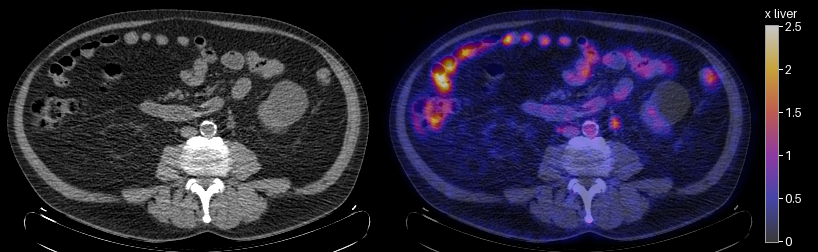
[18F]FDG PET/CT, axial view; CT on the left, PET fused with CT on the right.
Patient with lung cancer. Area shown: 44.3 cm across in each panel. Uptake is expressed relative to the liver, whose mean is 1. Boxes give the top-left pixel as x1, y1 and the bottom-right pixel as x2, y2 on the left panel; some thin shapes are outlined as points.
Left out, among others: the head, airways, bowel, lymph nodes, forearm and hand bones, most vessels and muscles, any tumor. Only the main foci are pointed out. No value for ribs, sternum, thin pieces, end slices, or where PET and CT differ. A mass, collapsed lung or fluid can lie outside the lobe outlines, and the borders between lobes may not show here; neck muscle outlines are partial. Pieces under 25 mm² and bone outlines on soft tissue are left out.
Abdomen.
On this slice:
- Left kidney: x1=259 y1=103 x2=298 y2=129
- Aorta: x1=200 y1=121 x2=216 y2=134
- IVC: x1=181 y1=126 x2=196 y2=137
- Left paraspinal muscles: x1=212 y1=188 x2=262 y2=227; about 0.3 x liver
- Right paraspinal muscles: x1=150 y1=193 x2=200 y2=226; about 0.3 x liver
- Left psoas muscle: x1=229 y1=142 x2=257 y2=178; about 0.3 x liver
- Right psoas muscle: x1=158 y1=146 x2=179 y2=180; about 0.3 x liver
- Vertebrae (parts of two levels): x1=185 y1=137 x2=226 y2=156 and x1=185 y1=179 x2=194 y2=188 and x1=214 y1=179 x2=224 y2=190 and outline 194,184 204,191 214,184 217,186 217,191 210,195 207,203 209,221 203,219 203,203 199,195 191,189
There is increased uptake outside the named organs at x1=54 y1=73 x2=65 y2=88 and x1=64 y1=61 x2=70 y2=70 (highest among them: peak above the display maximum of 2.5 x liver).